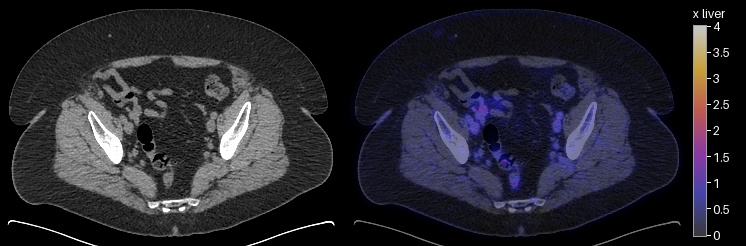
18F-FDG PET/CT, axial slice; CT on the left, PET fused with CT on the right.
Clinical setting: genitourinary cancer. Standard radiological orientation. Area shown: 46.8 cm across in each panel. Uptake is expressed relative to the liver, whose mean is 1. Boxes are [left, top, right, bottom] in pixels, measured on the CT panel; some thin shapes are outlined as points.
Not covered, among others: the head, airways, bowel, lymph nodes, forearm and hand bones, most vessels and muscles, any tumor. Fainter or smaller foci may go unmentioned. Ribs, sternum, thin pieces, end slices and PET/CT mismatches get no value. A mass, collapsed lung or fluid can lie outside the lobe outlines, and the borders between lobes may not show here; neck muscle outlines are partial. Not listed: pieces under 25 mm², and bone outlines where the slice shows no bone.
The slice passes through the pelvis.
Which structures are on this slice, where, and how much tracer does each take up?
| Structure | Location | Uptake |
|---|---|---|
| left external iliac artery | [211, 111, 217, 118] | - |
| right external iliac artery | [120, 115, 125, 121] | - |
| left external iliac vein | [207, 119, 214, 131] | - |
| right iliac vein | [124, 121, 132, 133] | - |
| left gluteus maximus | outline 278,153 286,162 286,167 278,176 228,197 213,206 201,205 203,198 227,177 243,172 | mean uptake 0.3 times the liver's |
| right gluteus maximus | outline 57,154 62,154 74,163 86,166 99,174 122,179 144,201 145,209 134,208 118,198 92,191 67,180 56,169 | mean uptake 0.3 times the liver's |
| left gluteus medius | [233, 99, 279, 166] | mean uptake 0.3 times the liver's |
| right gluteus medius | [57, 111, 95, 163] | mean uptake 0.3 times the liver's |
| left gluteus minimus | outline 257,100 263,100 263,107 256,126 243,146 238,147 249,123 250,110 | mean uptake 0.3 times the liver's |
| right gluteus minimus | outline 78,109 82,111 91,133 105,152 107,159 92,150 80,132 75,115 | mean uptake 0.3 times the liver's |
| left iliopsoas | [215, 92, 248, 132] | mean uptake 0.3 times the liver's |
| right iliopsoas | outline 87,99 94,100 120,121 119,136 114,135 86,105 | mean uptake 0.3 times the liver's |
| left ilium | [220, 102, 251, 159] | mean uptake 0.4 times the liver's |
| right ilium | [88, 111, 122, 163] | mean uptake 0.4 times the liver's |
| sacrum | [148, 198, 199, 211] | mean uptake 0.3 times the liver's |